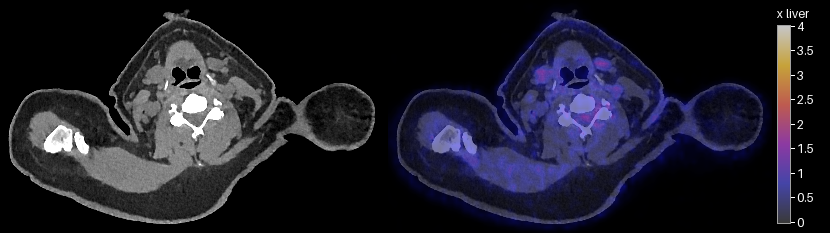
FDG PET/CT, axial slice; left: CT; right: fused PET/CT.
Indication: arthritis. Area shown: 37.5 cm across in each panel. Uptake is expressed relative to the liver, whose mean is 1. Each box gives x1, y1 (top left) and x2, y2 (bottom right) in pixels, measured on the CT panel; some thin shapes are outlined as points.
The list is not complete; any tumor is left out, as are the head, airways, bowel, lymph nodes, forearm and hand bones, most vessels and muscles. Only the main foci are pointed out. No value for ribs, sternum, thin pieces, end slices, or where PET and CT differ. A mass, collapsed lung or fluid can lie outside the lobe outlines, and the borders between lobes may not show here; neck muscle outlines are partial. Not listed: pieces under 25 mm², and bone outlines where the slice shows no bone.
Middle of the neck.
Outlined structures:
Right clavicle: x1=73 y1=132 x2=92 y2=154
Right scapula: x1=43 y1=126 x2=72 y2=160; about 0.5 x liver
Cervical vertebrae (parts of two levels): x1=182 y1=95 x2=204 y2=112 and x1=209 y1=109 x2=221 y2=115 and x1=210 y1=115 x2=221 y2=120 and x1=172 y1=115 x2=177 y2=119 and x1=170 y1=120 x2=185 y2=126